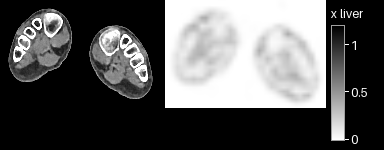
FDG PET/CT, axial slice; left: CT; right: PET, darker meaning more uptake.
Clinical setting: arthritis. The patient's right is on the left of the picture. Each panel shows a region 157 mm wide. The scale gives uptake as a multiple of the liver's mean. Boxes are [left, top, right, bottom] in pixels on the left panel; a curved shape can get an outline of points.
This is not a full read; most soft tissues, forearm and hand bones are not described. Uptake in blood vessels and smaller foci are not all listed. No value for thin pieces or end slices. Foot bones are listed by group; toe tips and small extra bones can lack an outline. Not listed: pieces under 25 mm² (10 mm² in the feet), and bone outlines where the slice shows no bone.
The slice passes through the ankles or feet.
Structures:
Left metatarsal bones: [99, 29, 147, 82]; mean uptake 0.1 times the liver's
Right metatarsal bones: outline 48,12 60,15 60,28 52,36 48,36 43,27 36,31 29,47 16,62 13,54 22,32 33,19; mean uptake 0.1 times the liver's